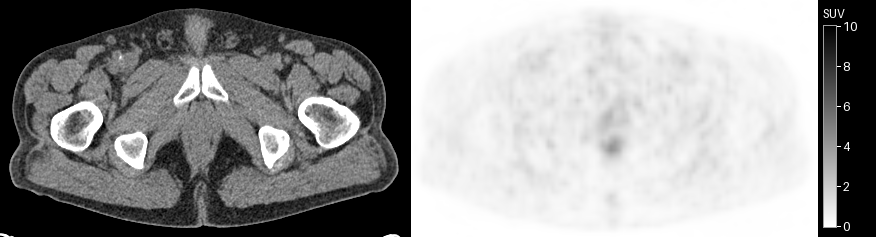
[18F]FDG PET/CT, axial slice; left: CT; right: PET, darker meaning more uptake.
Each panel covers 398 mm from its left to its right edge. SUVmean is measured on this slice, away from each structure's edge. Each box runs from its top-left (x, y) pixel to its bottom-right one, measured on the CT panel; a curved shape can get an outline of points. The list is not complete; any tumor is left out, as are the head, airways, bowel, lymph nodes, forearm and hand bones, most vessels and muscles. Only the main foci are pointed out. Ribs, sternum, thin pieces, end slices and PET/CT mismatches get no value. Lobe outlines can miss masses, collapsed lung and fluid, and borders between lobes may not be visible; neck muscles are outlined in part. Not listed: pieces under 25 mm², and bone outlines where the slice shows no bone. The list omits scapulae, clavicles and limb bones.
Pelvis.
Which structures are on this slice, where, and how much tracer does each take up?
On this slice:
- Left gluteus maximus: (222, 142) to (378, 206); SUVmean about 0.6
- Right gluteus maximus: (35, 151) to (178, 206); SUVmean about 0.6
- Left iliopsoas: (289, 65) to (317, 93); SUVmean about 0.7
- Right iliopsoas: (82, 68) to (109, 101); SUVmean about 0.9
- Left hip bone: (259, 125) to (289, 167) and (202, 65) to (227, 103); SUVmean about 0.8
- Right hip bone: (115, 131) to (146, 169) and (173, 67) to (198, 106); SUVmean about 0.9